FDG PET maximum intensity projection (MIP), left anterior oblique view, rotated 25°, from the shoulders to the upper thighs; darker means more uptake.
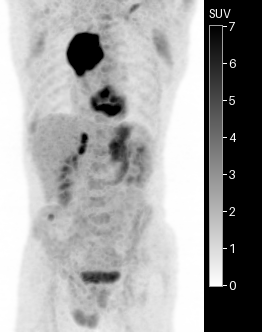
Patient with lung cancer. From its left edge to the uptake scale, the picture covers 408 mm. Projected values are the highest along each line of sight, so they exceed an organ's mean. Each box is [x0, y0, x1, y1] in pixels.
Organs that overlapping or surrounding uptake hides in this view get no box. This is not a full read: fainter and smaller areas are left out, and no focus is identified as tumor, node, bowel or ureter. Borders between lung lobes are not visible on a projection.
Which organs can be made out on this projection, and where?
[{"structure": "heart", "location": "[68, 68, 131, 123]", "uptake": "peak above SUV 7, the top of the scale"}, {"structure": "liver", "location": "[30, 112, 125, 207]", "uptake": "projected value about SUV 2.2"}, {"structure": "stomach", "location": "[76, 122, 134, 186]", "uptake": "peak SUV 6.7 in this picture"}, {"structure": "left kidney", "location": "[112, 139, 154, 189]", "uptake": "peak SUV 4.8 in this picture"}, {"structure": "right kidney", "location": "[52, 143, 88, 213]", "uptake": "peak SUV 5.5 in this picture"}, {"structure": "urinary bladder", "location": "[75, 265, 121, 290]", "uptake": "peak SUV 6.3 in this picture"}]
Increased uptake in the chest, near the midline covers [65, 25, 106, 74] (peak above SUV 7, the top of the scale). Focal uptake in the chest, right of the midline, at [76, 131, 89, 154]: peak above SUV 7, the top of the scale. A focus of increased uptake lies in the lower neck, left of the midline, at [127, 2, 141, 14]; peak SUV 4.5 in this picture. There is a focus of increased uptake in the chest, left of the midline (peak SUV 3.6 in this picture), at [152, 35, 167, 57]. There is a focus of increased uptake at the level of the chest, 14 cm right of the midline (peak SUV 3.2 in this picture), at [36, 38, 44, 48].